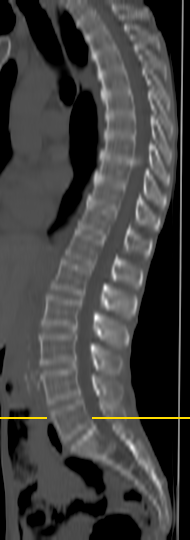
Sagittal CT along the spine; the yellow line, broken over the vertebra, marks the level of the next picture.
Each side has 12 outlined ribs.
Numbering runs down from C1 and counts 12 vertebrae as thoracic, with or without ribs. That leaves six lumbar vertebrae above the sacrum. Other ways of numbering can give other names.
Level: L6.
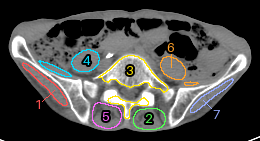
CT, axial slice, soft-tissue window.
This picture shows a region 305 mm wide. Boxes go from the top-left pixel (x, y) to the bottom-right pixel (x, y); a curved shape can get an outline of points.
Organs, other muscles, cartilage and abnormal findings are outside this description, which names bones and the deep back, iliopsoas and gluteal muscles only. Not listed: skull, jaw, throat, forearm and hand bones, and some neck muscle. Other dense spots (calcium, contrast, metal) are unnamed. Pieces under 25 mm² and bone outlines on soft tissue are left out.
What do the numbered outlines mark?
1: right gluteus medius
2: left deep back muscles
3: L6 vertebra
4: right psoas and iliacus
5: right deep back muscles
6: left iliopsoas
7: left gluteus medius
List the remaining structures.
Left ilium: outline (240, 54) (245, 57) (243, 68) (200, 94) (183, 117) (171, 126) (169, 113) (179, 89) (214, 83)
Right ilium: outline (16, 36) (24, 40) (33, 59) (46, 70) (66, 79) (80, 81) (81, 93) (89, 104) (86, 123) (75, 114) (66, 94) (55, 81) (28, 61) (13, 54) (12, 41)
Sacrum: (84, 81) to (96, 96) and (165, 90) to (172, 98)
Right gluteus maximus: (64, 111) to (69, 116)